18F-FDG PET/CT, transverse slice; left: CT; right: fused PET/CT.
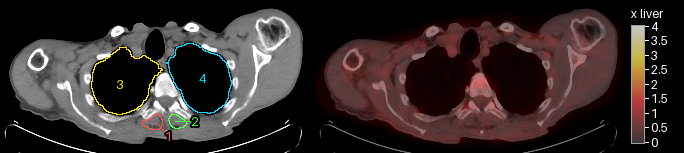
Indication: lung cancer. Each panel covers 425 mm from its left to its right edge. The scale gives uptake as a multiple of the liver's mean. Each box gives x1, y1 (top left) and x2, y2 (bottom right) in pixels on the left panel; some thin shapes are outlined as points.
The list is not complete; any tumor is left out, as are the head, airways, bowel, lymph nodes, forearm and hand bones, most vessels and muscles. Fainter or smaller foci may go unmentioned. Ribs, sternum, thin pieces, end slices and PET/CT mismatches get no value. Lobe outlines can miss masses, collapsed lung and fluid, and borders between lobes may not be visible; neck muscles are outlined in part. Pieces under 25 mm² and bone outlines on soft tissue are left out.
The slice passes through the chest.
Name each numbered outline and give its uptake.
1: right deep back muscles, mean uptake 0.4 times the liver's
2: left deep back muscles, mean uptake 0.5 times the liver's
3: right upper lobe, mean uptake 0.2 times the liver's
4: left upper lobe, mean uptake 0.2 times the liver's
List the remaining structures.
Left thyroid lobe: x1=163 y1=32 x2=167 y2=35
Right thyroid lobe: x1=142 y1=33 x2=147 y2=38
Left clavicle: x1=185 y1=23 x2=197 y2=31
Right clavicle: x1=111 y1=27 x2=123 y2=35
Left humerus: x1=256 y1=17 x2=289 y2=52; mean uptake 0.3 times the liver's
Right humerus: x1=28 y1=49 x2=47 y2=70; mean uptake 0.5 times the liver's
Left scapula: outline 253,45 268,53 270,59 258,70 256,85 248,103 227,124 224,124 224,121 231,116 232,110 243,105 248,92 254,85; mean uptake 0.6 times the liver's
Right scapula: outline 66,81 69,83 71,98 76,108 90,121 109,130 109,132 107,133 103,129 89,123 76,111 71,102 70,93 66,89 61,89 58,86 58,84
Vertebrae (parts of two levels): x1=155 y1=76 x2=177 y2=96 and x1=143 y1=101 x2=163 y2=119 and x1=170 y1=102 x2=189 y2=118; mean uptake 0.9 times the liver's
Right ribs: x1=97 y1=53 x2=108 y2=59 and x1=84 y1=74 x2=90 y2=83 and x1=86 y1=94 x2=93 y2=105 and outline 147,103 149,103 147,107 149,108 132,120 111,121 100,116 101,113 119,117 130,116
Left ribs: x1=202 y1=44 x2=216 y2=52 and x1=227 y1=61 x2=234 y2=69 and x1=232 y1=78 x2=237 y2=88 and x1=177 y1=95 x2=186 y2=109 and x1=224 y1=99 x2=234 y2=111